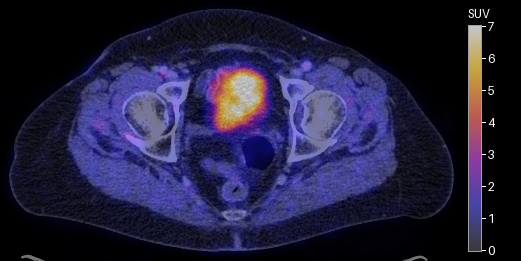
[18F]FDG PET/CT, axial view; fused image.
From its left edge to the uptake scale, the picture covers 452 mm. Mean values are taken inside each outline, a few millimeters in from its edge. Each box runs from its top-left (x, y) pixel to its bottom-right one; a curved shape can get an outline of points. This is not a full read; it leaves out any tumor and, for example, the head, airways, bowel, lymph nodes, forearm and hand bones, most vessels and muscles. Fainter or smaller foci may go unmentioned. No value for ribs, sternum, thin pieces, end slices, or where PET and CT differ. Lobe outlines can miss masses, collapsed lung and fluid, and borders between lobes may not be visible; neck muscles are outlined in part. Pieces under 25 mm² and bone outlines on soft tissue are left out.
Pelvic level.
| Structure | Location | Uptake |
|---|---|---|
| urinary bladder | (213, 66) to (267, 130) | peak above SUV 7, the top of the scale |
| left femoral artery | (301, 62) to (311, 70) | - |
| right femoral artery | (152, 66) to (166, 73) | - |
| left femoral vein | (290, 68) to (302, 76) | - |
| right femoral vein | (166, 69) to (177, 79) | - |
| left gluteus maximus | (260, 143) to (393, 222) | SUVmean 1.1 |
| right gluteus maximus | (78, 151) to (209, 225) | SUVmean 1.2 |
| left gluteus medius | (358, 136) to (377, 151) | - |
| right gluteus medius | (76, 105) to (108, 153) | SUVmean 1.2 |
| left gluteus minimus | (355, 105) to (363, 128) | - |
| right gluteus minimus | (100, 119) to (128, 147) | - |
| left iliopsoas | (309, 65) to (343, 85) | SUVmean 1.2 |
| right iliopsoas | (120, 68) to (159, 85) | SUVmean 1.3 |
| left hip bone around the acetabulum | outline (280, 76) (303, 80) (313, 86) (313, 93) (297, 106) (297, 116) (303, 119) (310, 132) (334, 140) (317, 155) (287, 162) (292, 150) (293, 129) (290, 103) (283, 95) | SUVmean 1.0 |
| right ilium, acetabulum and superior pubic ramus | (132, 80) to (189, 161) | SUVmean 0.9 |
| coccyx or lowest sacrum | (221, 209) to (245, 219) | - |
| left femur | (297, 90) to (346, 139) | SUVmean 0.7 |
| right femur | (122, 90) to (168, 138) | SUVmean 0.6 |